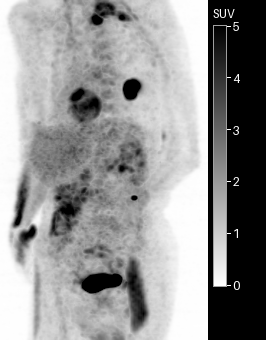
FDG PET of the trunk, maximum intensity projection, left anterior oblique view, rotated 45°, from the shoulders to the upper thighs; darker means more uptake.
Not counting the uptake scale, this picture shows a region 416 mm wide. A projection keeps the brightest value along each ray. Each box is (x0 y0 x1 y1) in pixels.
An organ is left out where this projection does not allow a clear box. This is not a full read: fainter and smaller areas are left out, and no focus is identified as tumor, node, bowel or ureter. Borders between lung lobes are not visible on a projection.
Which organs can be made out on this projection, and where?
From top to bottom:
- Heart: (48 69 106 126); peak above the display maximum of SUV 5
- Spleen: (115 120 149 144); around SUV 2.0 as projected
- Liver: (25 122 100 192); around SUV 2.5 as projected
- Left kidney: (113 132 151 189); peak above the display maximum of SUV 5
- Right kidney: (57 164 95 228); peak above the display maximum of SUV 5
- Bladder: (75 270 124 295); peak above the display maximum of SUV 5
There is a focus of increased uptake in the left lung field, in or next to the lower lobe of the left lung (peak above the display maximum of SUV 5), at (121 77 142 100). Increased uptake in the chest, left of the midline covers (87 0 132 25) (peak above the display maximum of SUV 5). An area of increased uptake lies in or next to an elbow, forearm or hand, covering (13 195 26 226); peak above the display maximum of SUV 5. A focus of increased uptake lies in or next to an elbow, forearm or hand, at (19 225 36 241); peak above the display maximum of SUV 5.
Further increased uptake at (126 261 146 322), (62 200 80 217), (51 212 60 230) and (130 195 137 200) (highest among them: peak above the display maximum of SUV 5) lies outside the named organs, though on this projection it may overlap them.